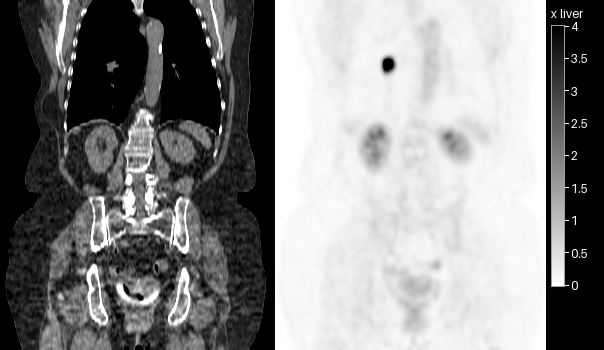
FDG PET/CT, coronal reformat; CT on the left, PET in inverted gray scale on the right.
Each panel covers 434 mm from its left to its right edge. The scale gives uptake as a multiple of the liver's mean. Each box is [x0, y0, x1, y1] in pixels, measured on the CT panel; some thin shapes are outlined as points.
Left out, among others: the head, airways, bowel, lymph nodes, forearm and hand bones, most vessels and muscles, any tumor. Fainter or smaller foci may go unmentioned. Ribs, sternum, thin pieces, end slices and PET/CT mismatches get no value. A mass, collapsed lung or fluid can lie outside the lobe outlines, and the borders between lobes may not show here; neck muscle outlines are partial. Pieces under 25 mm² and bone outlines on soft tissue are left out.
The plane lies in the back part of the trunk.
Structures:
Left kidney: [160, 131, 195, 161]; about 1.3 x liver
Right kidney: [85, 125, 117, 171]; about 1.4 x liver
Liver: [74, 128, 78, 133]
Lower lobe of the left lung: [161, 44, 220, 130]; about 0.2 x liver
Lower lobe of the right lung: [67, 37, 146, 127]; about 0.2 x liver
Upper lobe of the left lung: [144, 0, 206, 46]; about 0.2 x liver
Upper lobe of the right lung: [76, 0, 140, 58]; about 0.2 x liver
Spleen: [179, 122, 211, 149]; about 0.5 x liver
Aorta: [144, 19, 164, 105]; about 0.8 x liver
Left gluteus maximus: [205, 228, 227, 293]; about 0.2 x liver
Right gluteus maximus: [51, 231, 68, 280]; about 0.3 x liver
Left gluteus medius: [188, 206, 202, 261]; about 0.2 x liver
Right gluteus medius: [71, 200, 91, 255]; about 0.3 x liver
Left psoas muscle: [154, 144, 168, 180]; about 0.3 x liver
Right psoas muscle: [108, 150, 122, 190]; about 0.3 x liver
Left pelvic bone: [168, 269, 189, 324]; about 0.4 x liver
Left iliac bone: [174, 197, 188, 252]; about 0.6 x liver
Right pelvic bone: [86, 266, 107, 324]; about 0.4 x liver
Right iliac bone: [89, 197, 107, 252]; about 0.5 x liver
Sacrum: [105, 209, 174, 243]; about 0.5 x liver
Right femur: [59, 294, 61, 299]
Left scapula: outline 209,0 211,0 212,8 214,9 219,40 221,41 221,58 217,58 219,44
Right scapula: outline 62,0 69,0 61,44 64,71 59,68 56,55 58,28 63,18
Vertebrae (parts of 8 levels): [133, 0, 143, 11] and [140, 109, 148, 115] and [132, 116, 152, 130] and [126, 131, 152, 152] and [125, 153, 151, 171] and [125, 175, 131, 183] and [146, 175, 156, 183] and [114, 187, 134, 205] and [145, 187, 165, 205] and [123, 200, 134, 215] and [146, 200, 157, 211]; about 0.6 x liver
Right ribs: [81, 9, 85, 15] and [76, 25, 80, 30] and [73, 41, 76, 46] and [71, 53, 74, 58] and [68, 69, 72, 74] and [67, 81, 70, 90] and [64, 100, 66, 108] and [64, 122, 66, 130] and [64, 147, 66, 152]
Left ribs: [196, 9, 200, 15] and [202, 22, 205, 30] and [206, 37, 209, 46] and [212, 59, 215, 68] and [218, 78, 219, 90] and [221, 100, 224, 108] and [219, 125, 221, 133] and [214, 150, 216, 155]
Increased uptake in or close to the left kidney lies at [170, 134, 176, 140]; up to 2.4 x liver. Increased uptake in or close to the right kidney lies at [95, 131, 107, 140]; up to 2.3 x liver.
A focus of increased uptake lies in the right lung field, in or next to the lower lobe of the right lung, at [106, 56, 120, 74]; peak above the display maximum of 4 x liver.